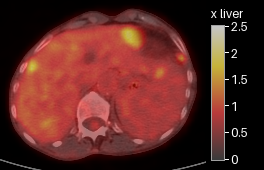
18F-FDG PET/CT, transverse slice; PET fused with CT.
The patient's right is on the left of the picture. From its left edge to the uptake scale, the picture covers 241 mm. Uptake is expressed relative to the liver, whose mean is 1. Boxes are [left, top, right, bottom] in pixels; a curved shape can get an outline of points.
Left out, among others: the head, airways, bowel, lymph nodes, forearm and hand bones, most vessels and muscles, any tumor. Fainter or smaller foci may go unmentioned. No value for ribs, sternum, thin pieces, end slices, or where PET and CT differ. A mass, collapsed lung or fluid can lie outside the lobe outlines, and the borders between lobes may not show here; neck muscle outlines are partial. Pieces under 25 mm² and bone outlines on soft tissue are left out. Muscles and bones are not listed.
Abdominal level.
Liver [17, 26, 160, 140]: here 1.0 times the whole liver's mean. Spleen, [117, 61, 183, 133], mean uptake 0.8 times the liver's. The stomach is at [121, 74, 147, 96], mean uptake 0.9 times the liver's. Aorta [97, 74, 117, 94]: mean uptake 0.8 times the liver's.